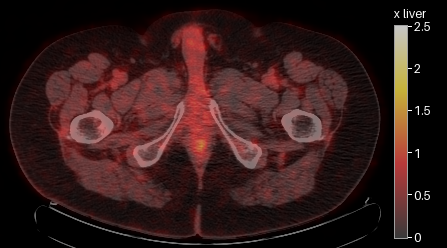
[18F]FDG PET/CT, axial view; fused image.
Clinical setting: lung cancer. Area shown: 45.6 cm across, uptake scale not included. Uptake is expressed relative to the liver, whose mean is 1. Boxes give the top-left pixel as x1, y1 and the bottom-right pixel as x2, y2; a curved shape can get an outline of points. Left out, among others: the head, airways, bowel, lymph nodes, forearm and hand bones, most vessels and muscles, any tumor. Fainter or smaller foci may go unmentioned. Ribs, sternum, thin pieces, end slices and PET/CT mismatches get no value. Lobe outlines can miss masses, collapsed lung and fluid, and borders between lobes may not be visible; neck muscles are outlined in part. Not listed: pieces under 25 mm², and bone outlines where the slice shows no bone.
Pelvis.
Left gluteus maximus, x1=233 y1=153 x2=320 y2=204, about 0.3 x liver. Right gluteus maximus, x1=66 y1=151 x2=167 y2=205, about 0.3 x liver. Left iliopsoas muscle x1=282 y1=91 x2=298 y2=110: about 0.2 x liver. The right iliopsoas muscle is at x1=94 y1=94 x2=110 y2=112, about 0.3 x liver. Left ischiopubic ramus and ischium outline 208,99 215,102 223,122 231,131 261,149 253,168 246,167 236,157 206,106: about 0.4 x liver. Right ischiopubic ramus and ischium outline 182,101 185,103 184,110 158,159 148,166 140,166 133,154 134,149 160,137 170,126 177,106: about 0.3 x liver. Left femur, x1=282 y1=109 x2=323 y2=142, about 0.2 x liver. Right femur x1=67 y1=111 x2=112 y2=144: about 0.3 x liver.